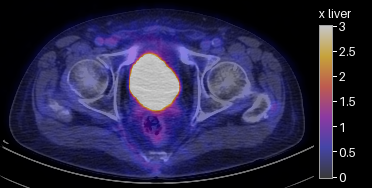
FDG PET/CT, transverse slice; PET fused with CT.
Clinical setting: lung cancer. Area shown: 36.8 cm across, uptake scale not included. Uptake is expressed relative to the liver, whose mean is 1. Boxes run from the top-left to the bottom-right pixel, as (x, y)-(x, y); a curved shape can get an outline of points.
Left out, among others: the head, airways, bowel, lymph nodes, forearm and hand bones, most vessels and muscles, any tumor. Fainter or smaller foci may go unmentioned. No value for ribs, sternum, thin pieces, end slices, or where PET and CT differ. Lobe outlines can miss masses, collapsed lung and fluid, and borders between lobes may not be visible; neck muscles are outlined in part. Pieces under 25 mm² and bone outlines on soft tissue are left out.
Pelvic level.
Structures:
Bladder: (130, 48)-(180, 97); peak above the display maximum of 3 x liver
Left femoral artery: (211, 38)-(220, 46)
Right femoral artery: (95, 37)-(102, 45)
Left femoral vein: (200, 41)-(210, 50)
Right femoral vein: (105, 39)-(115, 48)
Left gluteus maximus: (178, 123)-(272, 158); about 0.3 x liver
Right gluteus maximus: (39, 118)-(137, 162); about 0.4 x liver
Right gluteus medius: (34, 79)-(53, 114); about 0.4 x liver
Right gluteus minimus: (52, 92)-(58, 100)
Left iliopsoas muscle: (224, 43)-(247, 59); about 0.4 x liver
Right iliopsoas muscle: (69, 42)-(93, 54)
Left pelvic bone around the acetabulum: outline (177, 46) (219, 58) (204, 73) (203, 86) (207, 91) (209, 89) (229, 101) (228, 107) (202, 120) (192, 121) (198, 103) (196, 70) (182, 61); about 0.4 x liver
Right pelvic bone around the acetabulum: outline (136, 44) (140, 47) (135, 58) (118, 72) (115, 105) (119, 118) (115, 120) (83, 105) (80, 100) (96, 95) (111, 77) (110, 71) (96, 57) (119, 53); about 0.4 x liver
Coccyx or lowest sacrum: (141, 152)-(169, 160)
Left femur: (207, 61)-(270, 121); about 0.2 x liver
Right femur: (67, 59)-(107, 99) and (51, 102)-(68, 116); about 0.3 x liver
Increased uptake in or close to the bladder lies at (129, 53)-(179, 110); peak above the display maximum of 3 x liver.